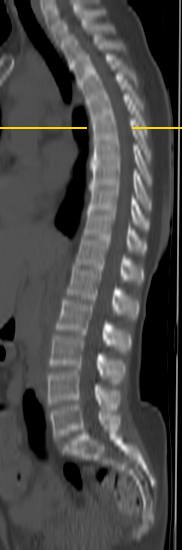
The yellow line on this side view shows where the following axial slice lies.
The line runs through the body of T7.
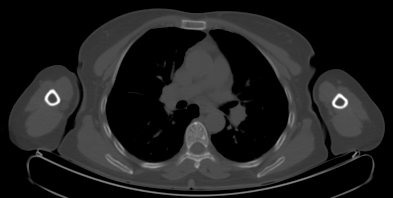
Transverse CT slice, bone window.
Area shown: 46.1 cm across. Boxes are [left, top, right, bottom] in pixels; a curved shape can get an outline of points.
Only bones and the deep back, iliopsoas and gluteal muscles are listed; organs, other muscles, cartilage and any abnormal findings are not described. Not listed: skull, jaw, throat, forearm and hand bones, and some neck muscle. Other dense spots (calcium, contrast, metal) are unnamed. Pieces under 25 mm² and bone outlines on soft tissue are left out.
Labeled structures:
Part of T6: [194, 162, 198, 167]
T7 vertebra: outline 194,122 203,125 208,142 205,146 196,141 190,145 189,151 195,155 208,152 216,161 209,158 199,161 185,158 176,164 177,159 187,151 186,130
Left 3rd rib: [266, 56, 278, 76]
Left 4th rib: [285, 88, 291, 102]
Left 5th rib: [288, 113, 293, 127]
Left 6th rib: [275, 134, 285, 150]
Left 7th rib: [235, 160, 260, 167]
Right 3rd rib: [112, 49, 126, 82]
Right 4th rib: [101, 97, 106, 112]
Right 5th rib: [104, 124, 110, 137]
Right 6th rib: [115, 141, 125, 155]
Right 7th rib: [141, 163, 166, 167]
Sternum: [182, 20, 205, 29]
Left humerus: [332, 93, 347, 108]
Right humerus: [44, 89, 60, 106]
Left scapula: [258, 157, 284, 176]
Right scapula: [106, 154, 132, 173]
Left deep back muscles: [201, 161, 224, 174]
Right deep back muscles: [168, 160, 193, 174]